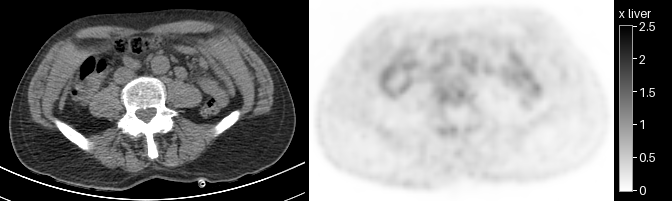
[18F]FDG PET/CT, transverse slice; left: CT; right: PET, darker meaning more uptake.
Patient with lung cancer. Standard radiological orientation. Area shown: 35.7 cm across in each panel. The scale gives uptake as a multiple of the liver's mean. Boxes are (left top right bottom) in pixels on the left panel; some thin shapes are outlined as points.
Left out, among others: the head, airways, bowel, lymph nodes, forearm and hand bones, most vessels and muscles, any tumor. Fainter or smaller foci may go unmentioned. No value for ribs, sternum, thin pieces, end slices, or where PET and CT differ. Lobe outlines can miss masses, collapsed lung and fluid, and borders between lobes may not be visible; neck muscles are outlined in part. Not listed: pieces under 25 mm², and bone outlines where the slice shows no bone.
Level of the iliac crests.
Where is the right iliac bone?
Outline 57,122 64,124 82,136 88,142 87,148 84,149 69,139 57,126.
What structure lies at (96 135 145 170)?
Right paraspinal muscles, about 0.3 x liver.
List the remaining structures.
Left psoas muscle: (166 81 199 107); about 0.2 x liver
Left paraspinal muscles: (158 124 206 165); about 0.3 x liver
Right psoas muscle: (90 85 121 118); about 0.3 x liver
IVC: (114 68 133 82); about 0.7 x liver
Left iliac bone: (216 112 238 133)
Vertebrae (parts of two levels): (119 78 176 157) and (153 126 162 130); about 0.8 x liver
Aorta: (151 56 169 73); about 0.8 x liver